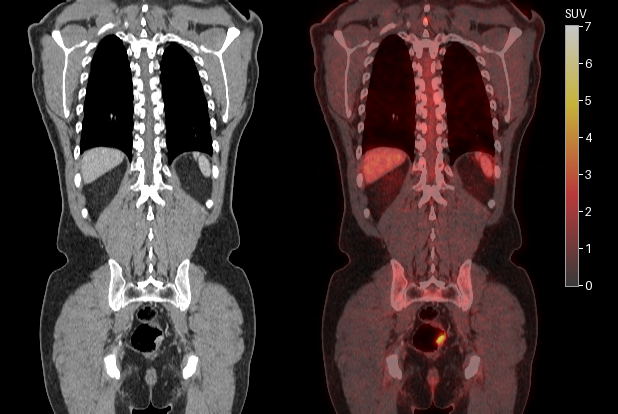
PET/CT with FDG, coronal slice; CT on the left, PET fused with CT on the right.
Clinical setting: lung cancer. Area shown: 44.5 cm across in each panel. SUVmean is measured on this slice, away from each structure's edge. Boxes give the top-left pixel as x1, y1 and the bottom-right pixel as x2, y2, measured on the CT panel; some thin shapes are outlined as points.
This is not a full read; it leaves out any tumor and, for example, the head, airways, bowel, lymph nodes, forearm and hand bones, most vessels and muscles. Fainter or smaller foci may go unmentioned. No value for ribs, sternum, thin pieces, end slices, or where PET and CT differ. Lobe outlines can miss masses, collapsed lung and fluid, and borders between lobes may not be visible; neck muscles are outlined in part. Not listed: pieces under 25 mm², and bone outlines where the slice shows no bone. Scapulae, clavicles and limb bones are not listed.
The plane lies in the back part of the trunk.
The liver is at x1=80 y1=148 x2=123 y2=184, SUVmean about 2.5. Left lower lobe, x1=160 y1=43 x2=212 y2=162, SUVmean about 0.7. Right lower lobe x1=80 y1=58 x2=133 y2=158: SUVmean about 0.7. Right upper lobe x1=91 y1=36 x2=126 y2=70: SUVmean about 0.5. The spleen is at x1=193 y1=152 x2=210 y2=177, SUVmean about 2.4. Left deep back muscles x1=153 y1=195 x2=198 y2=280 and x1=146 y1=7 x2=163 y2=35: SUVmean about 0.8. Right deep back muscles x1=104 y1=204 x2=147 y2=278 and x1=122 y1=7 x2=140 y2=35: SUVmean about 0.8. The left gluteus maximus is at x1=193 y1=283 x2=240 y2=413, SUVmean about 0.7. The right gluteus maximus is at x1=56 y1=285 x2=107 y2=413, SUVmean about 0.6. The left gluteus medius is at x1=190 y1=264 x2=206 y2=297, SUVmean about 0.7. Right gluteus medius x1=91 y1=262 x2=109 y2=306: SUVmean about 0.8. Left hip bone, x1=175 y1=259 x2=190 y2=310 and x1=183 y1=354 x2=198 y2=377, SUVmean about 1.6. The right hip bone is at x1=108 y1=259 x2=124 y2=310 and x1=103 y1=352 x2=119 y2=379, SUVmean about 1.5. The sacrum is at x1=122 y1=275 x2=177 y2=306, SUVmean about 1.2. The vertebrae (parts of 17 levels) are at x1=142 y1=6 x2=147 y2=10 and x1=141 y1=19 x2=145 y2=25 and x1=124 y1=22 x2=126 y2=25 and x1=140 y1=30 x2=146 y2=36 and x1=127 y1=34 x2=161 y2=48 and x1=132 y1=49 x2=139 y2=57 and x1=147 y1=49 x2=154 y2=57 and x1=134 y1=64 x2=139 y2=78 and x1=148 y1=64 x2=151 y2=74 and x1=148 y1=79 x2=155 y2=91 and x1=136 y1=81 x2=142 y2=93 and x1=150 y1=94 x2=159 y2=106 and x1=137 y1=96 x2=144 y2=108 and x1=140 y1=109 x2=144 y2=119 and x1=153 y1=109 x2=159 y2=119 and x1=139 y1=124 x2=144 y2=134 and x1=154 y1=124 x2=158 y2=134 and x1=137 y1=139 x2=143 y2=151 and x1=154 y1=139 x2=159 y2=151 and x1=153 y1=154 x2=161 y2=177 and x1=136 y1=157 x2=143 y2=175 and x1=132 y1=174 x2=171 y2=201 and x1=136 y1=197 x2=139 y2=207 and x1=160 y1=197 x2=163 y2=205 and x1=147 y1=206 x2=152 y2=218 and x1=148 y1=229 x2=151 y2=239 and x1=148 y1=247 x2=151 y2=256 and x1=148 y1=264 x2=151 y2=271, SUVmean about 1.5. Right ribs at x1=98 y1=22 x2=113 y2=33 and x1=117 y1=32 x2=125 y2=38 and x1=86 y1=43 x2=94 y2=53 and x1=126 y1=49 x2=132 y2=55 and x1=82 y1=58 x2=89 y2=66 and x1=130 y1=62 x2=134 y2=70 and x1=80 y1=73 x2=86 y2=83 and x1=132 y1=77 x2=135 y2=85 and x1=78 y1=90 x2=85 y2=98 and x1=133 y1=90 x2=137 y2=98 and x1=76 y1=105 x2=81 y2=113 and x1=133 y1=105 x2=140 y2=113 and x1=133 y1=122 x2=138 y2=128 and x1=76 y1=124 x2=80 y2=132 and x1=132 y1=140 x2=137 y2=149 and x1=74 y1=146 x2=78 y2=158 and x1=131 y1=163 x2=137 y2=169 and x1=75 y1=174 x2=78 y2=186 and x1=81 y1=210 x2=86 y2=216. The left ribs are at outline 166,34 171,34 181,41 184,41 185,43 188,41 189,43 193,43 196,47 196,50 198,51 194,50 190,46 187,46 186,44 183,44 179,40 163,40 163,36 and x1=158 y1=47 x2=163 y2=53 and x1=195 y1=56 x2=202 y2=65 and x1=152 y1=62 x2=158 y2=68 and x1=199 y1=71 x2=207 y2=80 and x1=155 y1=77 x2=158 y2=83 and x1=204 y1=86 x2=210 y2=95 and x1=157 y1=90 x2=160 y2=98 and x1=208 y1=101 x2=213 y2=110 and x1=158 y1=105 x2=163 y2=113 and x1=211 y1=120 x2=215 y2=128 and x1=159 y1=120 x2=163 y2=128 and x1=159 y1=139 x2=165 y2=147 and x1=213 y1=140 x2=217 y2=153 and x1=213 y1=167 x2=217 y2=177 and x1=162 y1=167 x2=168 y2=175 and x1=207 y1=200 x2=212 y2=207.
Further areas of uptake in the abdomen or pelvis: x1=155 y1=335 x2=161 y2=342; peak SUV 5.0 in this picture.